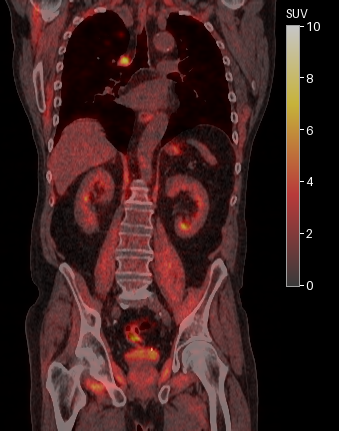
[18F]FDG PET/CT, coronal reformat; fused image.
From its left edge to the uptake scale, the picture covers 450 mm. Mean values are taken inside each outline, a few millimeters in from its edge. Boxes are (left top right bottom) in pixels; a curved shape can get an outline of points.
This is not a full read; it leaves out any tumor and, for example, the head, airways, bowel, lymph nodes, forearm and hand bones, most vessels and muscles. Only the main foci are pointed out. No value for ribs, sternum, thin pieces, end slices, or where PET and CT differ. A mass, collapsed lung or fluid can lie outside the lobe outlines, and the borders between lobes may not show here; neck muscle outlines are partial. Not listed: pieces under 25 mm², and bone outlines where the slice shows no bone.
The plane lies in the middle of the trunk.
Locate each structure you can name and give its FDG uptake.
Left adrenal gland: (165 167 169 173). Right adrenal gland at (112 157 114 162). Urinary bladder (125 349 158 366): peak SUV 5.4 in this picture. Left kidney, (165 174 208 237), SUVmean about 2.3. Right kidney (73 167 113 233): SUVmean about 2.2. Liver, (51 118 116 194), SUVmean about 1.9. The left lower lobe is at (162 84 231 143), SUVmean about 0.5. Right lower lobe, (54 75 133 151), SUVmean about 0.5. Left upper lobe (167 13 227 91): SUVmean about 0.5. Right upper lobe, (61 11 127 83), SUVmean about 0.6. Spleen at outline 188,139 196,139 201,142 215,157 215,162 213,164 207,162 198,148 192,143 189,143. Stomach at (166 144 177 155). The left thyroid lobe is at (148 7 152 12). Left atrium (127 82 165 108): SUVmean about 1.4. The aorta is at (137 112 166 181) and (153 32 173 50), SUVmean about 1.4. Left iliac vein (148 296 170 325): SUVmean about 1.2. Right iliac vein: (112 304 118 314). Portal and splenic vein at (188 163 192 168). Pulmonary artery (158 62 177 74): SUVmean about 1.3. The left gluteus medius is at (219 281 238 349), SUVmean about 1.1. Right gluteus medius, (43 274 68 364), SUVmean about 1.0. Left gluteus minimus, (209 298 227 353), SUVmean about 1.3. The right gluteus minimus is at outline 71,304 77,307 79,319 77,342 70,355 66,355 56,361 57,356 65,348 68,340 71,327, SUVmean about 1.6. Left iliopsoas, (153 221 208 319), SUVmean about 2.7. Right psoas (94 210 119 291): SUVmean about 2.5. Right iliopsoas (78 277 99 308): SUVmean about 1.7. Left ilium and acetabulum, outline 216,259 223,260 226,276 223,277 221,284 214,292 207,311 205,327 207,328 210,342 209,344 194,344 181,353 179,356 179,368 176,372 173,372 173,350 180,333 180,324 192,312 192,309 208,288 211,264, SUVmean about 1.1. Left inferior pubic (ischiopubic) ramus and ischium (158 384 169 404): SUVmean about 1.0. The left acetabulum is at (183 369 185 372). Right ilium, acetabulum and ischium, outline 61,262 65,262 69,266 74,275 74,284 84,303 98,313 100,319 98,334 107,354 114,385 121,390 125,397 125,402 122,406 113,404 103,382 90,374 87,362 75,353 80,334 81,319 73,292 68,286 64,275 59,271, SUVmean about 1.0. Sacrum: (120 304 127 308). The left femur is at (181 341 230 430), SUVmean about 0.6. The right femur is at (46 356 91 430), SUVmean about 0.6. Left humerus, (221 0 243 8), SUVmean about 0.5. Right humerus (30 0 61 14): SUVmean about 0.5. Right scapula (32 62 44 111) and (42 9 58 21): SUVmean about 1.0. The vertebrae (parts of six levels) are at (136 180 140 181) and (125 187 150 203) and (120 208 151 228) and (115 232 151 252) and (115 257 150 274) and (117 279 149 299), SUVmean about 1.6. Right ribs at (94 7 105 12) and (73 17 82 23) and (63 32 70 38) and (59 47 65 53) and (57 62 62 70) and (54 81 60 89) and (54 97 59 108) and (53 114 58 126) and (48 139 52 151) and (46 171 50 181) and (49 197 53 205). Left ribs at (179 11 189 14) and (204 22 212 31) and (216 41 223 48) and (222 56 229 65) and (225 73 232 81) and (228 92 234 102) and (230 112 236 123) and (233 133 237 143) and (235 163 240 173) and (230 195 235 205).
On PET there is increased uptake at (180 223 189 229) and (198 199 200 205), in or next to the left kidney (brightest of these: peak SUV 6.0 in this picture). Increased uptake in or close to the right kidney lies at (84 197 88 201); peak SUV 5.4 in this picture.
A focus of increased uptake lies in the chest, right of the midline, next to the right upper lobe, at (119 54 130 65); peak SUV 7.8 in this picture. Increased uptake in the right arm or shoulder covers (32 7 40 42) (peak SUV 4.3 in this picture). Focal uptake in the chest, right of the midline, next to the right scapula, at (46 88 50 106): peak SUV 3.4 in this picture. There is a focus of increased uptake in the lower neck, left of the midline (peak SUV 3.2 in this picture), at (165 0 172 5). A focus of increased uptake lies in the lower neck, right of the midline, next to the right upper lobe and a right rib, at (84 9 94 16); peak SUV 3.2 in this picture.
Further areas of uptake in the abdomen or pelvis: (89 384 102 391), (128 332 139 340) and (163 369 168 376); brightest of these: peak SUV 6.5 in this picture.